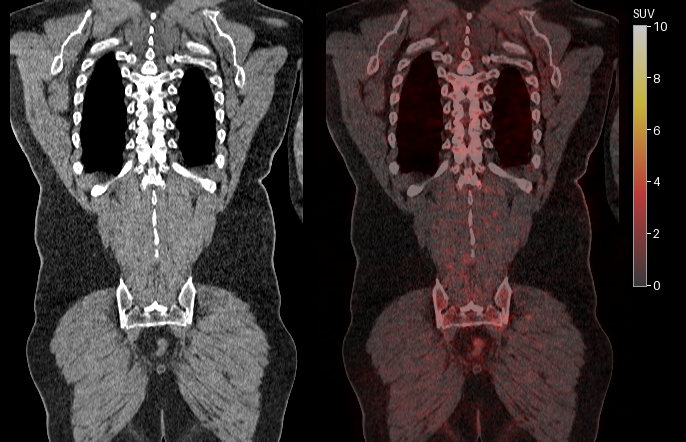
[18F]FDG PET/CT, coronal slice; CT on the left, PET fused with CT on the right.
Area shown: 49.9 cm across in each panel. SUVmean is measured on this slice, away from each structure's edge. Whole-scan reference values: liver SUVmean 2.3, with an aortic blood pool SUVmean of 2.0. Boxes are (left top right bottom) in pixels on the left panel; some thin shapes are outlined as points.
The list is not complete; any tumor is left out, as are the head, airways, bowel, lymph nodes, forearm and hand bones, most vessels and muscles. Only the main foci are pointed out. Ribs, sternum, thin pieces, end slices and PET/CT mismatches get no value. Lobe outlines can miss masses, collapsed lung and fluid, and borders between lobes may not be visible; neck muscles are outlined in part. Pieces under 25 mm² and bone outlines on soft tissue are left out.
The plane lies in the back part of the trunk.
[{"structure": "left lower lobe", "location": "(176 71 213 164)", "uptake": "SUVmean 0.7, well below the liver"}, {"structure": "right lower lobe", "location": "(80 67 126 173)", "uptake": "SUVmean 0.5, well below the liver"}, {"structure": "right upper lobe", "location": "(92 54 115 78)"}, {"structure": "left deep back muscles", "location": "(158 174 211 304) and (154 9 177 68)", "uptake": "SUVmean 0.7"}, {"structure": "right deep back muscles", "location": "(94 174 152 306) and (124 9 148 57)", "uptake": "SUVmean 0.7"}, {"structure": "left gluteus maximus", "location": "(177 285 262 441)", "uptake": "SUVmean 0.7"}, {"structure": "right gluteus maximus", "location": "(55 288 143 441)", "uptake": "SUVmean 0.7"}, {"structure": "left ilium", "location": "(178 277 195 323)", "uptake": "SUVmean 1.5"}, {"structure": "right ilium", "location": "(116 279 131 317)", "uptake": "SUVmean 1.7"}, {"structure": "sacrum", "location": "(122 302 187 329)", "uptake": "SUVmean 1.6"}, {"structure": "left scapula", "location": "outline 205,11 217,11 215,21 222,33 230,37 234,47 235,63 242,67 242,85 235,83 237,67 234,63 232,45 226,36 219,35 214,22 205,14", "uptake": "SUVmean 1.0"}, {"structure": "right scapula", "location": "outline 87,11 89,11 89,14 79,33 70,36 62,49 61,70 52,74 51,66 55,56 60,53 63,43 71,32 79,27", "uptake": "SUVmean 1.1"}, {"structure": "vertebrae (parts of 15 levels)", "location": "(151 13 154 20) and (150 26 153 33) and (148 36 152 44) and (145 49 154 59) and (127 54 135 65) and (166 56 172 65) and (141 62 156 74) and (130 71 170 89) and (151 88 166 106) and (132 90 147 106) and (153 103 165 119) and (136 105 146 124) and (153 120 165 139) and (136 124 146 141) and (136 140 166 164) and (158 163 168 171) and (134 167 142 173) and (143 169 161 184) and (161 180 164 188) and (140 182 144 188) and (152 189 156 203) and (153 210 156 224) and (154 228 157 244) and (155 249 157 256)", "uptake": "SUVmean 1.5"}, {"structure": "right ribs", "location": "(91 39 118 53) and (116 52 126 59) and (82 60 92 70) and (121 67 129 76) and (76 75 85 87) and (125 84 131 96) and (74 94 81 106) and (127 103 133 113) and (73 112 79 124) and (129 122 134 130) and (72 133 78 147) and (126 140 133 147) and (119 161 131 175) and (73 163 81 173) and (91 185 105 196)"}, {"structure": "left ribs", "location": "(186 41 208 53) and outline 175,54 177,56 189,56 192,60 210,60 215,64 215,70 212,70 208,66 200,65 199,63 176,61 174,59 and (171 69 182 78) and (211 77 221 87) and (167 84 176 95) and (214 92 222 104) and (167 101 174 111) and (216 110 223 123) and (165 120 173 128) and (218 129 224 143) and (168 139 175 147) and (216 155 223 168) and (172 163 189 177) and (202 180 215 192)"}]